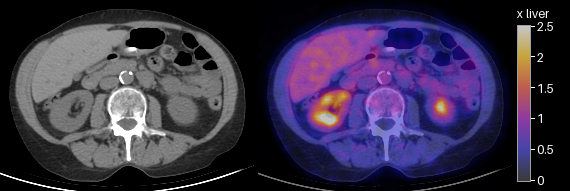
FDG PET/CT, axial slice; left: CT; right: fused PET/CT.
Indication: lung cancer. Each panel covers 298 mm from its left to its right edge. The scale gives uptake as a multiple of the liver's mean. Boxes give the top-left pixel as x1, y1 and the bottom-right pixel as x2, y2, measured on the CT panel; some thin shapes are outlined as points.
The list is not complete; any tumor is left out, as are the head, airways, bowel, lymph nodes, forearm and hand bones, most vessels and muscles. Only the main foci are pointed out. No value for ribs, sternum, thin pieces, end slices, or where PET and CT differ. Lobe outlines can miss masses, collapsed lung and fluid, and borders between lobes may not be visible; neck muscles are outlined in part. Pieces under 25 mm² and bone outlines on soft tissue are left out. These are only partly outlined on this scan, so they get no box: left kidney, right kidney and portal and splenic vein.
Abdomen.
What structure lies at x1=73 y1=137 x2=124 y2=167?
Right deep back muscles, mean uptake 0.5 times the liver's.
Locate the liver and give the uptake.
Outline 89,28 124,30 128,33 105,56 76,72 69,85 36,102 31,92 31,82 34,86 35,68 43,55 62,57 67,68 72,70 74,67 73,58 64,48 60,46 47,49 49,45 71,32; here 1.0 times the whole liver's mean.
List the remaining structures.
Pancreas: x1=106 y1=62 x2=121 y2=70
Vertebra: outline 124,88 141,93 146,105 143,117 146,126 164,134 133,133 129,138 129,159 125,138 106,128 112,121 108,111 109,99 113,93; mean uptake 0.8 times the liver's
Stomach: x1=121 y1=27 x2=165 y2=53; mean uptake 0.5 times the liver's
Left deep back muscles: x1=133 y1=137 x2=183 y2=165; mean uptake 0.5 times the liver's
Aorta: x1=118 y1=71 x2=133 y2=83
Inferior vena cava: x1=101 y1=76 x2=117 y2=89
Left psoas: x1=148 y1=98 x2=160 y2=126
Right psoas: x1=91 y1=96 x2=104 y2=126; mean uptake 0.6 times the liver's
Increased uptake in or close to the left kidney lies at x1=179 y1=102 x2=185 y2=111; peak above 2.5 times the liver's mean, the top of the scale. Increased uptake in or close to the right kidney lies at x1=58 y1=112 x2=78 y2=124 and x1=65 y1=96 x2=72 y2=103; brightest of these: peak above 2.5 times the liver's mean, the top of the scale.